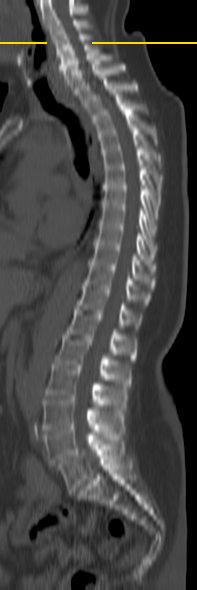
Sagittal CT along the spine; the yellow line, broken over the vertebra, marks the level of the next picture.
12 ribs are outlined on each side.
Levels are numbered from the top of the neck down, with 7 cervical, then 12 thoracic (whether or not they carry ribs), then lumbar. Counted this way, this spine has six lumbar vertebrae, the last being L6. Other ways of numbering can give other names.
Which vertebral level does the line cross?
The line runs through the body of C4.
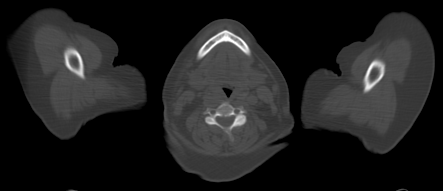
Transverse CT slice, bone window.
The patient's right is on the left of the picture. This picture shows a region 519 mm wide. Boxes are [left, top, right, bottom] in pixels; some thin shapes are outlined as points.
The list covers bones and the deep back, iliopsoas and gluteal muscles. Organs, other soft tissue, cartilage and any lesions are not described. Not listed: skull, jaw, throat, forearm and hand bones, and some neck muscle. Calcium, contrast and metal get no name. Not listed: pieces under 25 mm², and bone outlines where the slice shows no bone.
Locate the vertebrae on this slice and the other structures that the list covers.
C4 vertebra at [204, 103, 245, 140]. Left humerus: [364, 59, 385, 92]. Right humerus at [64, 46, 84, 78].